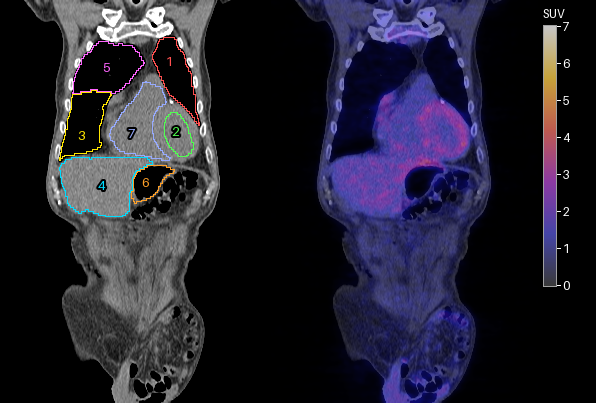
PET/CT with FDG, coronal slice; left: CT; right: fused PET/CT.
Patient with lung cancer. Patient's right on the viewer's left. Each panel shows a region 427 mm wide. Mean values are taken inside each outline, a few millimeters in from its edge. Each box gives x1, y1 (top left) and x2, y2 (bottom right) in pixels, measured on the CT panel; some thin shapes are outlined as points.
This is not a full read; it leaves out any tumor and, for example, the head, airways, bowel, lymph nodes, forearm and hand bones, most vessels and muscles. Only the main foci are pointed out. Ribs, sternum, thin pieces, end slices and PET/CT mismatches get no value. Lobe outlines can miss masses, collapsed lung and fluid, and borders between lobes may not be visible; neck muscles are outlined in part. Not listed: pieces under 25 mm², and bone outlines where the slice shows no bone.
The plane lies in the front part of the trunk.
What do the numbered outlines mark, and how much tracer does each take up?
1: left upper lobe, SUVmean 0.4, well below the liver
2: left ventricle, SUVmean 1.9, similar to the liver
3: right middle lobe, SUVmean 0.4, well below the liver
4: liver, SUVmean 1.9
5: right upper lobe, SUVmean 0.5, well below the liver
6: stomach, SUVmean 0.6, well below the liver
7: right ventricle, SUVmean 1.6, below the liver
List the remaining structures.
Left thyroid lobe: x1=138 y1=0 x2=142 y2=5
Myocardium: outline 166,103 181,107 190,116 195,126 198,139 197,151 195,155 185,160 171,158 164,153 154,138 154,116 159,107; SUVmean 2.3, above the liver
Right atrium: x1=104 y1=94 x2=121 y2=123; SUVmean 2.4, above the liver
Pulmonary artery: x1=145 y1=75 x2=160 y2=85
Left clavicle: x1=146 y1=7 x2=163 y2=23; SUVmean 1.3
Right clavicle: x1=102 y1=9 x2=120 y2=25; SUVmean 1.3
Sternum: x1=114 y1=19 x2=154 y2=40
Right ribs: x1=97 y1=26 x2=105 y2=38 and x1=86 y1=41 x2=92 y2=50 and x1=75 y1=58 x2=80 y2=66 and x1=68 y1=79 x2=72 y2=89 and x1=65 y1=99 x2=69 y2=110 and x1=60 y1=122 x2=64 y2=132 and x1=55 y1=144 x2=59 y2=158
Left ribs: x1=161 y1=22 x2=172 y2=36 and x1=177 y1=37 x2=182 y2=48 and x1=187 y1=58 x2=191 y2=66 and x1=192 y1=77 x2=196 y2=87 and x1=197 y1=101 x2=202 y2=113 and x1=200 y1=124 x2=205 y2=136 and x1=206 y1=148 x2=211 y2=162